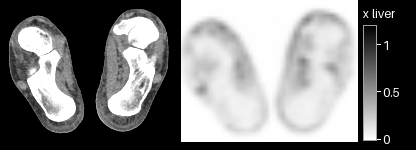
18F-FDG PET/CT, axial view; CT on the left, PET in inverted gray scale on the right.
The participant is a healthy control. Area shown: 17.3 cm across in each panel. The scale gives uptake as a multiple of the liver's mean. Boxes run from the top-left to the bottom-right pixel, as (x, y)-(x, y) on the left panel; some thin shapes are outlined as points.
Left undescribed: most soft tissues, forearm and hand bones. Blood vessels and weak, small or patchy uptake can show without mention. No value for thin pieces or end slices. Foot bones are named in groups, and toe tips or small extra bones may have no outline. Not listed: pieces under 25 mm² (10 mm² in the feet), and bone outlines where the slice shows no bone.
Ankle or foot level.
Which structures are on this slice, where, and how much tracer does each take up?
The left tarsal bones are at (108, 17)-(158, 115), mean uptake 0.1 times the liver's. The right tarsal bones are at (18, 26)-(74, 121), mean uptake 0.1 times the liver's.